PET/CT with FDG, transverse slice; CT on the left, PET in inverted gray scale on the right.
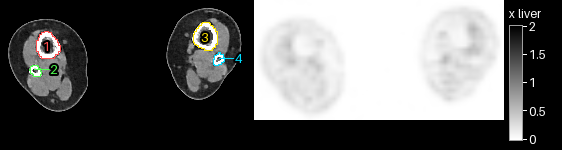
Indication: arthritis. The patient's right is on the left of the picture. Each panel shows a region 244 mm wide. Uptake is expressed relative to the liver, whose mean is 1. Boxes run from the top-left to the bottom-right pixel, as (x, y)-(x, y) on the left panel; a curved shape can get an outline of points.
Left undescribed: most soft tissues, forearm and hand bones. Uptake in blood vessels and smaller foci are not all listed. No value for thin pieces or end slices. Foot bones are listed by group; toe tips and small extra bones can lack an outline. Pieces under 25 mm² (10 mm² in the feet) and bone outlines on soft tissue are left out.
The slice passes through the lower legs.
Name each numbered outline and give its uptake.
1: right tibia, mean uptake 0.1 times the liver's
2: right fibula
3: left tibia, mean uptake 0.1 times the liver's
4: left fibula